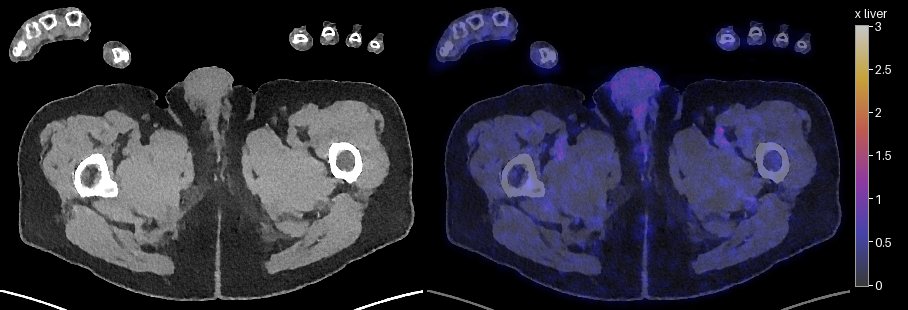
FDG PET/CT, transverse slice; left: CT; right: fused PET/CT.
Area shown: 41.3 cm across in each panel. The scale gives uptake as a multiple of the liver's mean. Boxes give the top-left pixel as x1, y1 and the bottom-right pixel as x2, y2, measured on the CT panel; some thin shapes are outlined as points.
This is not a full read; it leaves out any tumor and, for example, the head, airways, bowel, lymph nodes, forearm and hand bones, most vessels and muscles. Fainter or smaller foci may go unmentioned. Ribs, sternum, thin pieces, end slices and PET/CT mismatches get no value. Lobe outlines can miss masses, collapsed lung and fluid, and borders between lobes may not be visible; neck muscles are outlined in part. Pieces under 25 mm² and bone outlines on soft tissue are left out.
Level of the upper thighs, below the pelvic bones.
Left gluteus maximus, x1=272 y1=194 x2=360 y2=270, mean uptake 0.3 times the liver's. Right gluteus maximus x1=67 y1=208 x2=169 y2=271: mean uptake 0.3 times the liver's. The left femur is at x1=328 y1=140 x2=362 y2=182, mean uptake 0.4 times the liver's. Right femur, x1=75 y1=153 x2=118 y2=196, mean uptake 0.3 times the liver's.